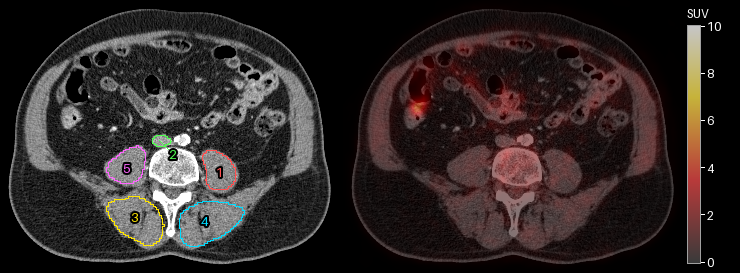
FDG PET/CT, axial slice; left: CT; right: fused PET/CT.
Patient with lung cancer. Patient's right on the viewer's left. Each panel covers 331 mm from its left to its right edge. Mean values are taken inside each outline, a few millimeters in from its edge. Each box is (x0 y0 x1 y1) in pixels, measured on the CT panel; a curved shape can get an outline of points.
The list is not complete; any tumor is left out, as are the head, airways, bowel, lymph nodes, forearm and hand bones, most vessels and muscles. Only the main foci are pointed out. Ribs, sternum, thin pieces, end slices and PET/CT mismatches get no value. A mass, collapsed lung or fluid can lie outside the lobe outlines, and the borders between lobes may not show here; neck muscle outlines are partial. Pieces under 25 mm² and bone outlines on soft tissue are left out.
Abdominal level.
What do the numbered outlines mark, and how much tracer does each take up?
1: left psoas muscle, mean SUV 0.9
2: IVC
3: right paraspinal muscles, mean SUV 0.6
4: left paraspinal muscles, mean SUV 0.6
5: right psoas muscle, mean SUV 0.8
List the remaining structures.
Aorta: (177 135 187 143)
Vertebra: (149 149 198 184) and outline 156,192 162,193 168,199 190,193 190,200 176,210 173,219 175,232 171,235 166,234 168,218 165,209 152,197; mean SUV 1.6
Further areas of uptake in the abdomen or pelvis: (71 103 78 111); SUV up to 4.8 here.